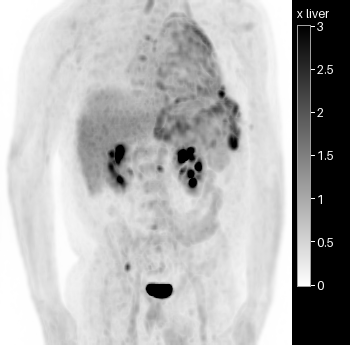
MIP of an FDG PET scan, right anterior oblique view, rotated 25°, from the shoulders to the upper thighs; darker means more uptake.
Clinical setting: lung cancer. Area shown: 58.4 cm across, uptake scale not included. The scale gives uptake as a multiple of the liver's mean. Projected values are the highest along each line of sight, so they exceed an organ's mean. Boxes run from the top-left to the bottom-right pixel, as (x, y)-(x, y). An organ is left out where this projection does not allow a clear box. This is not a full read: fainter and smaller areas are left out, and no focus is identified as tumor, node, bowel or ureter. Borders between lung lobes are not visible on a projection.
Visible uptake, head to foot:
- Liver: (76, 88)-(191, 200); projected value about 1.1 x the liver's mean
- Right kidney: (99, 137)-(135, 198); peak above 3 times the liver's mean, the top of the scale
- Left kidney: (167, 139)-(208, 198); peak above 3 times the liver's mean, the top of the scale
- Urinary bladder: (144, 282)-(174, 303); peak above 3 times the liver's mean, the top of the scale
A focus of increased uptake lies over a left rib, at (217, 89)-(225, 99); peak above 3 times the liver's mean, the top of the scale. A focus of increased uptake lies in the lower chest or upper abdomen, left of the midline, at (232, 104)-(238, 115); peak uptake 2.4 times the liver's mean. Increased uptake in the chest, left of the midline covers (176, 24)-(211, 60) (peak uptake 2.1 times the liver's mean). A focus of increased uptake lies in the chest, left of the midline, at (206, 100)-(222, 113); peak uptake 2.1 times the liver's mean. There is a focus of increased uptake in the chest, left of the midline (peak uptake 1.9 times the liver's mean), at (154, 107)-(165, 125). A focus of increased uptake lies in the chest, left of the midline, at (196, 84)-(207, 90); peak uptake 1.8 times the liver's mean.
There is also increased uptake at (227, 134)-(238, 150) on this projection (peak above 3 times the liver's mean, the top of the scale).